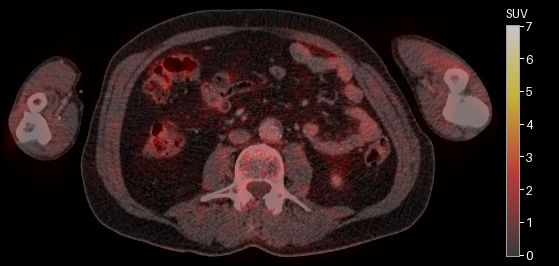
FDG PET/CT, axial slice; PET fused with CT.
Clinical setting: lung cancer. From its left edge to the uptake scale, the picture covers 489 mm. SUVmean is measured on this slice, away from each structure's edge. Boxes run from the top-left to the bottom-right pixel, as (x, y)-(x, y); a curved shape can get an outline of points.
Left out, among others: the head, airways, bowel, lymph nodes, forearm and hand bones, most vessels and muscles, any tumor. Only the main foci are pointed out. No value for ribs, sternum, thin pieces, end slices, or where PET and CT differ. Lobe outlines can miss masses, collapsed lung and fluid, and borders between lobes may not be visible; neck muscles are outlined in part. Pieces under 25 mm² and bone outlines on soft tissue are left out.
Abdomen.
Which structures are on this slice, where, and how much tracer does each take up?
Left kidney at (332, 174)-(340, 186). The aorta is at (258, 119)-(280, 140), SUVmean 1.1. Inferior vena cava (229, 128)-(250, 143): SUVmean 0.8. Left deep back muscles, (261, 207)-(330, 244), SUVmean 0.5. Right deep back muscles (181, 202)-(248, 244): SUVmean 0.5. Left psoas (284, 144)-(310, 195): SUVmean 0.6. Right psoas (204, 147)-(230, 187): SUVmean 0.8. Left humerus, (444, 108)-(468, 127), SUVmean 0.3. Vertebrae (parts of two levels) outline (254, 145) (267, 145) (279, 154) (283, 189) (310, 210) (291, 198) (284, 198) (279, 212) (275, 212) (274, 201) (263, 198) (272, 189) (265, 180) (251, 180) (245, 184) (251, 197) (244, 195) (239, 201) (239, 209) (230, 197) (201, 200) (206, 194) (234, 183) (238, 156) and (266, 199)-(273, 207): SUVmean 1.2.